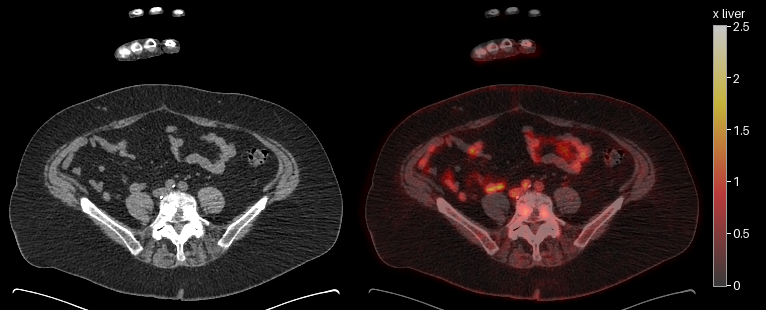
18F-FDG PET/CT, axial view; left: CT; right: fused PET/CT.
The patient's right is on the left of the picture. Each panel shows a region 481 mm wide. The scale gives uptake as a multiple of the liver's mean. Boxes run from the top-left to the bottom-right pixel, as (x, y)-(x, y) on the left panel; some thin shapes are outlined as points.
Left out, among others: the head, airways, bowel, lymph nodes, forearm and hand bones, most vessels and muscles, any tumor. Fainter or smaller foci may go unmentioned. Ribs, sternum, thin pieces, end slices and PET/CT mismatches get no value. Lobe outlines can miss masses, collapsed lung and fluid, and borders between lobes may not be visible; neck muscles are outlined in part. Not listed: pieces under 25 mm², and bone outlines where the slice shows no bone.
Lower abdomen, at the iliac crests.
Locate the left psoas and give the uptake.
At (198, 187)-(223, 211); mean uptake 0.2 times the liver's.
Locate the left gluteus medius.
At (239, 228)-(250, 238).
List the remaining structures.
Right deep back muscles: (145, 240)-(175, 267); mean uptake 0.3 times the liver's
Right gluteus medius: outline (92, 219) (101, 222) (115, 232) (120, 236) (122, 243) (117, 244) (107, 238) (93, 225); mean uptake 0.2 times the liver's
Right ilium: outline (82, 197) (87, 198) (104, 215) (132, 233) (141, 246) (141, 250) (137, 254) (131, 253) (120, 235) (84, 211) (80, 204); mean uptake 0.4 times the liver's
Right psoas: (126, 193)-(152, 219); mean uptake 0.2 times the liver's
Left deep back muscles: (186, 241)-(216, 265); mean uptake 0.3 times the liver's
Right common iliac artery: (165, 179)-(174, 188)
Right common iliac vein: (153, 188)-(164, 197)
Left common iliac artery: (178, 182)-(188, 189)
Vertebra: (150, 194)-(208, 260); mean uptake 0.6 times the liver's
Left ilium: outline (264, 196) (268, 198) (264, 207) (239, 230) (227, 248) (219, 245) (218, 241) (230, 224) (245, 215); mean uptake 0.4 times the liver's